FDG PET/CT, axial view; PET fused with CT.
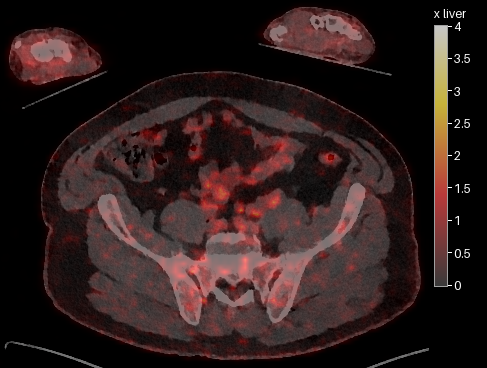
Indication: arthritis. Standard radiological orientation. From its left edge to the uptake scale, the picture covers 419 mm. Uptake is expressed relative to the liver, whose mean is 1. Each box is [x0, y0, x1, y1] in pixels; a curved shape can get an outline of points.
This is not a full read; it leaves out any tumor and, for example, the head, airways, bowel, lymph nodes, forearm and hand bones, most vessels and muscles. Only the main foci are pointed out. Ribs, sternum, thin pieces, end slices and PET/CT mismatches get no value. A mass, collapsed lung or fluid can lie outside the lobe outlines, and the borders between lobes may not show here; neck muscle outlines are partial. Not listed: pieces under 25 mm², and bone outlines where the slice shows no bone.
Pelvic level.
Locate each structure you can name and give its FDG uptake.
Structures:
Left iliac artery: [245, 190, 282, 212]
Right iliac artery: [205, 203, 216, 215]
Left iliac vein: [234, 216, 258, 234]; about 0.9 x liver
Right iliac vein: [207, 220, 219, 234]
Left paraspinal muscles: [237, 304, 266, 334]; about 0.3 x liver
Right paraspinal muscles: [202, 301, 227, 334]; about 0.3 x liver
Left gluteus maximus: [280, 270, 383, 339]; about 0.2 x liver
Right gluteus maximus: [90, 275, 181, 336]; about 0.2 x liver
Left gluteus medius: outline 371,203 381,210 386,233 386,245 378,259 325,283 312,294 300,294 300,284 308,269 359,231; about 0.2 x liver
Right gluteus medius: [86, 221, 172, 300]; about 0.2 x liver
Left iliopsoas muscle: [259, 183, 347, 249]; about 0.2 x liver
Right iliopsoas muscle: [120, 200, 204, 254]; about 0.2 x liver
Left iliac bone: outline 352,183 360,183 365,189 356,221 339,241 318,251 306,263 290,310 282,319 272,322 267,314 267,303 275,281 286,267 287,255 308,251 337,227; about 0.6 x liver
Right iliac bone: outline 103,194 116,197 125,227 135,240 166,258 180,254 180,268 190,278 200,298 197,323 189,323 181,316 165,269 147,254 126,244 106,224 99,210 99,199; about 0.6 x liver
Sacrum: [180, 251, 285, 308]; about 0.6 x liver
Vertebra: [220, 234, 239, 239]